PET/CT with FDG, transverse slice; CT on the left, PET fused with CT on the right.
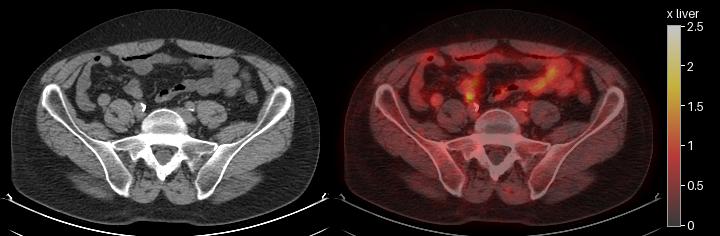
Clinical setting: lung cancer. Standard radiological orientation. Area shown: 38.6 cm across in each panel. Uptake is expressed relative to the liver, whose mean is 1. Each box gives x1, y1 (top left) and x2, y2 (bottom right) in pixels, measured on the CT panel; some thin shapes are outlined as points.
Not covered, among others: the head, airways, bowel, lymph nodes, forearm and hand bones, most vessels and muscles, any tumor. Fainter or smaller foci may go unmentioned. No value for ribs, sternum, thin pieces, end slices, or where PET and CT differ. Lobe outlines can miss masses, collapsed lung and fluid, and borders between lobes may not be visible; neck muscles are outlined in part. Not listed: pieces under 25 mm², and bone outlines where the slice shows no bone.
The slice passes through the pelvis.
[{"structure": "left iliac artery", "location": "x1=185 y1=101 x2=194 y2=110"}, {"structure": "right iliac artery", "location": "x1=135 y1=101 x2=144 y2=109"}, {"structure": "left iliac vein", "location": "x1=175 y1=107 x2=193 y2=123"}, {"structure": "right iliac vein", "location": "x1=134 y1=107 x2=143 y2=118"}, {"structure": "left deep back muscles", "location": "x1=167 y1=170 x2=193 y2=202", "uptake": "mean uptake 0.4 times the liver's"}, {"structure": "right deep back muscles", "location": "x1=131 y1=167 x2=157 y2=200", "uptake": "mean uptake 0.3 times the liver's"}, {"structure": "left gluteus maximus", "location": "x1=217 y1=174 x2=258 y2=199", "uptake": "mean uptake 0.2 times the liver's"}, {"structure": "right gluteus maximus", "location": "x1=69 y1=173 x2=106 y2=197", "uptake": "mean uptake 0.3 times the liver's"}, {"structure": "left gluteus medius", "location": "x1=228 y1=113 x2=291 y2=175", "uptake": "mean uptake 0.3 times the liver's"}, {"structure": "right gluteus medius", "location": "outline 38,110 43,111 97,160 101,167 99,174 88,173 47,144 37,127", "uptake": "mean uptake 0.3 times the liver's"}, {"structure": "left psoas", "location": "x1=196 y1=102 x2=225 y2=126", "uptake": "mean uptake 0.3 times the liver's"}, {"structure": "left iliacus", "location": "outline 266,102 264,113 253,130 228,141 220,139 221,132 231,125 253,120", "uptake": "mean uptake 0.3 times the liver's"}, {"structure": "right psoas", "location": "x1=105 y1=101 x2=132 y2=128", "uptake": "mean uptake 0.3 times the liver's"}, {"structure": "right iliacus", "location": "outline 70,110 80,120 88,124 102,125 108,135 101,138 90,134 79,126", "uptake": "mean uptake 0.4 times the liver's"}, {"structure": "left ilium", "location": "outline 278,87 286,89 290,96 289,107 284,115 242,146 229,160 212,192 204,198 198,198 195,181 201,168 220,145 235,143 257,127", "uptake": "mean uptake 0.4 times the liver's"}, {"structure": "right ilium", "location": "outline 51,84 59,88 65,107 76,126 90,138 110,143 130,175 127,195 120,194 111,187 104,168 93,151 42,105 43,91", "uptake": "mean uptake 0.5 times the liver's"}, {"structure": "sacrum", "location": "x1=111 y1=133 x2=216 y2=180", "uptake": "mean uptake 0.5 times the liver's"}, {"structure": "vertebra", "location": "x1=142 y1=109 x2=185 y2=128"}]